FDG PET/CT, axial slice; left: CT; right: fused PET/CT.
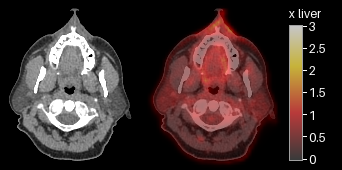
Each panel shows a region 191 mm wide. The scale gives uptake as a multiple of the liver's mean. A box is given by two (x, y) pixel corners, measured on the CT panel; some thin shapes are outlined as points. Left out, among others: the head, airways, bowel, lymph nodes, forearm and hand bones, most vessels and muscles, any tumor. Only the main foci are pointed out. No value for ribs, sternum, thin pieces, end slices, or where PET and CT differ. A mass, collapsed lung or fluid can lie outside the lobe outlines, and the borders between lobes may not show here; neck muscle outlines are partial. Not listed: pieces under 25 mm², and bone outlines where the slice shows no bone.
Level of the upper cervical spine.
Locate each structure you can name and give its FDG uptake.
Cervical vertebrae (parts of two levels): outline (54, 100) (61, 100) (62, 106) (60, 112) (53, 117) (63, 125) (73, 125) (81, 119) (76, 111) (76, 102) (86, 105) (88, 116) (91, 114) (91, 109) (95, 109) (97, 115) (72, 130) (62, 130) (47, 115) and (64, 101)-(74, 110) and (38, 104)-(43, 109); mean uptake 0.7 times the liver's